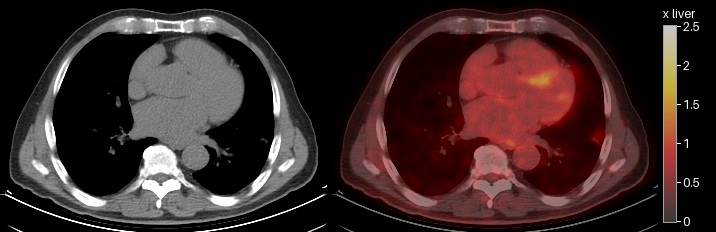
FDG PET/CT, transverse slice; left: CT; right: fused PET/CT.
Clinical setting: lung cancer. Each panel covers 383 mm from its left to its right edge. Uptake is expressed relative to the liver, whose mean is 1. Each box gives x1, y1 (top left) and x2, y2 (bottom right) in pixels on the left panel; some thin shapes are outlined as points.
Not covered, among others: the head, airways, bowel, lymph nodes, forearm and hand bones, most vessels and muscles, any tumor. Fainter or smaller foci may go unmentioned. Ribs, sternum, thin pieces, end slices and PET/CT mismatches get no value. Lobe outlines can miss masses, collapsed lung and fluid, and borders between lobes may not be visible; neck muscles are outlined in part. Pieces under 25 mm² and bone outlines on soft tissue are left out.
Chest.
| Structure | Location | Uptake |
|---|---|---|
| left lower lobe | x1=193 y1=131 x2=269 y2=194 | mean uptake 0.4 times the liver's |
| right lower lobe | x1=53 y1=113 x2=156 y2=195 | mean uptake 0.3 times the liver's |
| right middle lobe | x1=53 y1=34 x2=157 y2=117 | mean uptake 0.2 times the liver's |
| left upper lobe | outline 212,34 218,34 219,36 227,37 231,40 241,43 243,46 250,50 259,60 270,84 271,115 273,116 273,137 273,128 270,125 268,127 266,124 265,126 264,124 263,125 261,133 259,134 259,131 257,131 257,142 252,140 244,140 243,138 239,137 224,136 220,133 212,131 212,129 219,127 221,129 221,125 227,123 233,116 234,125 239,116 239,119 241,121 242,116 246,113 247,101 249,104 253,96 253,91 256,88 259,88 259,76 256,74 254,77 253,68 252,76 250,63 246,62 245,64 243,60 242,63 240,61 239,64 238,61 223,46 221,46 215,40 211,39 | mean uptake 0.3 times the liver's |
| myocardium | x1=191 y1=66 x2=243 y2=120 | mean uptake 1.3 times the liver's |
| left atrium | x1=138 y1=96 x2=206 y2=140 | mean uptake 0.7 times the liver's |
| right atrium | x1=128 y1=51 x2=156 y2=97 | mean uptake 0.8 times the liver's |
| left ventricle | x1=185 y1=82 x2=229 y2=110 | - |
| right ventricle | x1=171 y1=40 x2=224 y2=75 and x1=156 y1=49 x2=162 y2=54 | mean uptake 0.7 times the liver's |
| aorta | x1=150 y1=65 x2=181 y2=94 and x1=182 y1=143 x2=209 y2=170 | mean uptake 0.7 times the liver's |
| left deep back muscles | x1=165 y1=192 x2=205 y2=212 | mean uptake 0.3 times the liver's |
| right deep back muscles | x1=120 y1=192 x2=155 y2=212 | mean uptake 0.3 times the liver's |
| left scapula | x1=279 y1=159 x2=293 y2=171 | - |
| right scapula | x1=33 y1=161 x2=47 y2=174 | - |
| sternum | x1=152 y1=20 x2=187 y2=31 | - |
| vertebrae (parts of three levels) | x1=145 y1=146 x2=176 y2=174 and x1=164 y1=180 x2=176 y2=184 and x1=144 y1=181 x2=156 y2=184 and x1=142 y1=184 x2=179 y2=197 and x1=156 y1=200 x2=160 y2=206 | - |
| right ribs | x1=54 y1=62 x2=67 y2=93 and x1=46 y1=122 x2=55 y2=148 and x1=53 y1=160 x2=67 y2=183 and x1=130 y1=170 x2=145 y2=188 and x1=76 y1=191 x2=105 y2=205 | - |
| left ribs | x1=272 y1=83 x2=279 y2=115 and x1=268 y1=138 x2=279 y2=163 and x1=174 y1=171 x2=190 y2=185 and x1=249 y1=173 x2=269 y2=194 and x1=210 y1=196 x2=234 y2=205 | - |